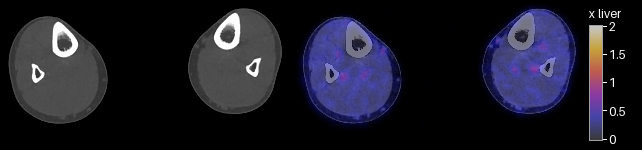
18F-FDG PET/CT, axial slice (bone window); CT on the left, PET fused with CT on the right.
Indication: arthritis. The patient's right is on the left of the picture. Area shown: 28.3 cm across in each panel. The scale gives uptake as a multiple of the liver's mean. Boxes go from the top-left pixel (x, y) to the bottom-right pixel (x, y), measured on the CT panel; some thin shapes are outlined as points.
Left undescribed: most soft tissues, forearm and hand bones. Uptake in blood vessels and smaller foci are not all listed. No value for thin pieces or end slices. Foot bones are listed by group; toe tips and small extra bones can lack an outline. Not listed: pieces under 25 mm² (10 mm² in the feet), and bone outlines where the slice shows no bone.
Lower legs.
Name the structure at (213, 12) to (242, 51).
Left tibia, mean uptake 0.1 times the liver's.
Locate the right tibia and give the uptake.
At (51, 21) to (77, 58); mean uptake 0.1 times the liver's.
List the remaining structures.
Left fibula: (246, 58) to (262, 77)
Right fibula: (31, 62) to (43, 83)